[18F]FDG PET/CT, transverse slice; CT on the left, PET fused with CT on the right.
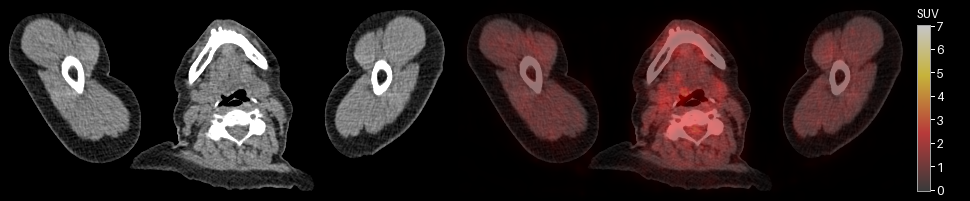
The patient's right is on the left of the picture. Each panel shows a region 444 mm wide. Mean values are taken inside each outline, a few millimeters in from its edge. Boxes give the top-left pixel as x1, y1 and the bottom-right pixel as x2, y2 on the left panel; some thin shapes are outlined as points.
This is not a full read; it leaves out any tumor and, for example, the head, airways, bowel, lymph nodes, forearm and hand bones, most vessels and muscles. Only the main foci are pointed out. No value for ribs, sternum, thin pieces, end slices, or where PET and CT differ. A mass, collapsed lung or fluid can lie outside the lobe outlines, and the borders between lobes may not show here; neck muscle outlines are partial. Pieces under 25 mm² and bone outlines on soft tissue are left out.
Level of the middle cervical spine.
The left humerus is at x1=372 y1=59 x2=391 y2=95, SUVmean 0.8. Right humerus, x1=62 y1=55 x2=84 y2=93, SUVmean 0.8. Cervical vertebra x1=207 y1=109 x2=265 y2=145: SUVmean 2.1.